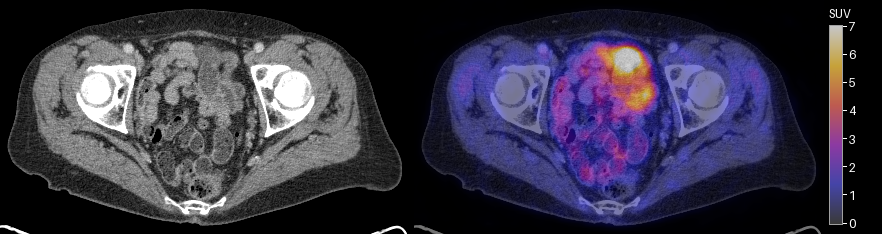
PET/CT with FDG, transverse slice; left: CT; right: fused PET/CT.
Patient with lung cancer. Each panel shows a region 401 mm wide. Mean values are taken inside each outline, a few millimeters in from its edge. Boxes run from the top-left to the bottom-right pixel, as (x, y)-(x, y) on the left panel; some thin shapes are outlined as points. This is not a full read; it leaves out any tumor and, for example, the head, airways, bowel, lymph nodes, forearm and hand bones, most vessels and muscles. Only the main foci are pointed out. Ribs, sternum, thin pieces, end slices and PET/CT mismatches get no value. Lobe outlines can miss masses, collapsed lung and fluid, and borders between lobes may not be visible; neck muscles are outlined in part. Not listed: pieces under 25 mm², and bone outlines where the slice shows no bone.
Pelvic level.
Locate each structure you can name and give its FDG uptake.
[{"structure": "urinary bladder", "location": "(195, 44)-(220, 69)", "uptake": "peak above SUV 7, the top of the scale"}, {"structure": "left external iliac or femoral artery", "location": "(255, 42)-(263, 52)"}, {"structure": "right external iliac or femoral artery", "location": "(123, 44)-(133, 52)"}, {"structure": "left external iliac or femoral vein", "location": "(244, 50)-(256, 63)"}, {"structure": "right external iliac or femoral vein", "location": "(132, 51)-(143, 66)"}, {"structure": "left gluteus maximus", "location": "outline (351, 120) (357, 127) (357, 146) (353, 153) (304, 169) (246, 200) (235, 200) (235, 188) (244, 177) (273, 162) (289, 148) (331, 134)", "uptake": "SUVmean 0.9"}, {"structure": "right gluteus maximus", "location": "outline (44, 127) (79, 134) (133, 162) (153, 181) (165, 204) (150, 203) (55, 152) (44, 139)", "uptake": "SUVmean 0.9"}, {"structure": "left gluteus medius", "location": "(318, 60)-(351, 132)", "uptake": "SUVmean 1.3"}, {"structure": "right gluteus medius", "location": "(33, 59)-(69, 129)", "uptake": "SUVmean 1.3"}, {"structure": "left gluteus minimus", "location": "(307, 70)-(330, 123)", "uptake": "SUVmean 1.3"}, {"structure": "right gluteus minimus", "location": "(61, 77)-(86, 118)"}, {"structure": "left iliopsoas", "location": "(261, 40)-(294, 63)", "uptake": "SUVmean 1.1"}, {"structure": "right iliopsoas", "location": "(89, 39)-(128, 61)", "uptake": "SUVmean 1.0"}, {"structure": "left ilium and acetabulum", "location": "(250, 64)-(313, 136)", "uptake": "SUVmean 0.8"}, {"structure": "right ilium and acetabulum", "location": "(81, 64)-(136, 133)", "uptake": "SUVmean 0.7"}, {"structure": "sacrum", "location": "(166, 197)-(225, 213)"}, {"structure": "left femur", "location": "(273, 68)-(312, 108)", "uptake": "SUVmean 0.7"}, {"structure": "right femur", "location": "(78, 72)-(111, 105)", "uptake": "SUVmean 0.6"}]
Increased uptake in or close to the urinary bladder lies at (184, 46)-(239, 109); peak above SUV 7, the top of the scale.